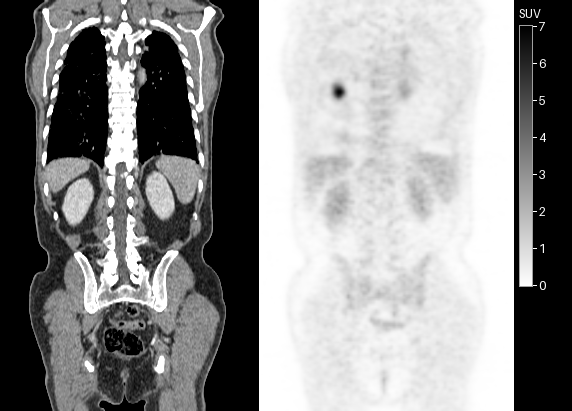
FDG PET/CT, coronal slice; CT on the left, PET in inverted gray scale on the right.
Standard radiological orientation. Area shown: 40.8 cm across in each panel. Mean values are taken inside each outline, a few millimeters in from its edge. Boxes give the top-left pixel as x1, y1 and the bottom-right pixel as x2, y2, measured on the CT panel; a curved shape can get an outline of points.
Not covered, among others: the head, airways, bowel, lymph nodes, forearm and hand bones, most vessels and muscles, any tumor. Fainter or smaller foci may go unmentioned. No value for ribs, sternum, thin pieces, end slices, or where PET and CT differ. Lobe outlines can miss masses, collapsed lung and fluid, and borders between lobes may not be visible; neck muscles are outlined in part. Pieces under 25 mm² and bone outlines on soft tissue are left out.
The plane lies in the back part of the trunk.
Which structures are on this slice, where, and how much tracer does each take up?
The left kidney is at x1=145 y1=171 x2=173 y2=219, SUVmean 1.7. Right kidney, x1=61 y1=178 x2=93 y2=224, SUVmean 1.9. Liver, x1=46 y1=158 x2=90 y2=192, SUVmean 1.7. The left lower lobe is at x1=136 y1=53 x2=195 y2=160, SUVmean 0.7. Right lower lobe x1=46 y1=56 x2=107 y2=166 and x1=98 y1=122 x2=99 y2=128 and x1=51 y1=118 x2=54 y2=123: SUVmean 0.8. Left upper lobe x1=145 y1=32 x2=181 y2=63: SUVmean 0.7. The right upper lobe is at x1=64 y1=28 x2=104 y2=63, SUVmean 0.7. The spleen is at x1=155 y1=156 x2=198 y2=204, SUVmean 1.6. Aorta at x1=138 y1=68 x2=145 y2=85. Left deep back muscles x1=128 y1=0 x2=147 y2=27: SUVmean 0.6. Right deep back muscles, x1=102 y1=0 x2=121 y2=27, SUVmean 0.7. Left gluteus maximus, x1=171 y1=295 x2=215 y2=410, SUVmean 0.6. Right gluteus maximus x1=43 y1=289 x2=92 y2=402: SUVmean 0.6. Left gluteus medius, x1=166 y1=257 x2=193 y2=311, SUVmean 0.6. Right gluteus medius, x1=64 y1=257 x2=83 y2=309, SUVmean 0.5. Left psoas: x1=139 y1=201 x2=141 y2=209. Right psoas: x1=96 y1=190 x2=104 y2=219 and x1=97 y1=229 x2=100 y2=235. Left ilium x1=152 y1=250 x2=177 y2=311: SUVmean 1.3. The left ischium is at x1=154 y1=355 x2=163 y2=372. Right ilium x1=73 y1=251 x2=96 y2=312: SUVmean 1.2. Right ischium at x1=85 y1=360 x2=93 y2=371. The sacrum is at x1=95 y1=268 x2=153 y2=307, SUVmean 1.3. Left scapula outline 208,6 214,12 198,36 201,53 200,91 202,108 201,110 196,110 199,98 200,58 198,45 196,38 190,31 183,31 180,28 182,26 186,30 196,30 202,22 204,9: SUVmean 0.5. Right scapula: outline 43,9 47,9 48,20 53,28 59,30 69,24 69,27 56,31 53,36 45,71 45,95 43,95 43,79 46,51 50,44 51,32 43,16. Vertebrae (parts of 17 levels) x1=122 y1=0 x2=125 y2=3 and x1=122 y1=11 x2=126 y2=20 and x1=105 y1=17 x2=109 y2=23 and x1=139 y1=19 x2=145 y2=25 and x1=116 y1=23 x2=132 y2=33 and x1=108 y1=28 x2=121 y2=44 and x1=125 y1=30 x2=140 y2=44 and x1=111 y1=43 x2=116 y2=53 and x1=128 y1=43 x2=132 y2=55 and x1=109 y1=62 x2=129 y2=76 and x1=110 y1=79 x2=130 y2=91 and x1=110 y1=94 x2=132 y2=106 and x1=111 y1=109 x2=133 y2=123 and x1=111 y1=124 x2=132 y2=138 and x1=109 y1=139 x2=132 y2=157 and x1=108 y1=156 x2=132 y2=174 and x1=108 y1=176 x2=114 y2=192 and x1=126 y1=176 x2=133 y2=189 and x1=108 y1=197 x2=113 y2=205 and x1=127 y1=197 x2=132 y2=207 and x1=108 y1=216 x2=112 y2=228 and x1=127 y1=216 x2=134 y2=228 and x1=126 y1=231 x2=145 y2=250 and x1=103 y1=233 x2=114 y2=249 and x1=126 y1=248 x2=140 y2=271 and x1=95 y1=250 x2=116 y2=271: SUVmean 1.3. Right ribs at outline 92,17 94,17 95,19 99,19 98,22 89,23 88,25 81,27 72,35 70,35 78,24 84,23 87,19 91,19 and x1=101 y1=28 x2=106 y2=37 and x1=61 y1=45 x2=67 y2=53 and x1=106 y1=45 x2=110 y2=50 and x1=107 y1=58 x2=111 y2=65 and x1=56 y1=60 x2=61 y2=68 and x1=52 y1=75 x2=57 y2=83 and x1=107 y1=75 x2=110 y2=82 and x1=50 y1=90 x2=55 y2=98 and x1=109 y1=92 x2=110 y2=97 and x1=46 y1=105 x2=52 y2=117 and x1=109 y1=105 x2=110 y2=112 and x1=108 y1=118 x2=111 y2=127 and x1=43 y1=126 x2=47 y2=138 and x1=108 y1=139 x2=110 y2=145 and x1=42 y1=152 x2=45 y2=164 and x1=105 y1=158 x2=106 y2=164 and x1=43 y1=184 x2=46 y2=194 and x1=54 y1=212 x2=56 y2=219. Left ribs at outline 150,21 158,21 159,23 165,24 177,34 180,40 178,40 174,35 172,35 171,32 167,29 164,29 159,25 154,25 153,23 150,23 and x1=141 y1=30 x2=148 y2=38 and x1=179 y1=45 x2=186 y2=55 and x1=135 y1=47 x2=139 y2=53 and x1=130 y1=58 x2=135 y2=68 and x1=183 y1=60 x2=189 y2=68 and x1=130 y1=73 x2=132 y2=82 and x1=187 y1=77 x2=192 y2=87 and x1=131 y1=88 x2=133 y2=97 and x1=188 y1=94 x2=193 y2=104 and x1=133 y1=101 x2=135 y2=110 and x1=192 y1=111 x2=197 y2=123 and x1=195 y1=129 x2=198 y2=140 and x1=133 y1=139 x2=136 y2=147 and x1=199 y1=152 x2=203 y2=166 and x1=133 y1=158 x2=137 y2=166 and x1=199 y1=180 x2=201 y2=190 and x1=195 y1=214 x2=196 y2=219.
A focus of increased uptake lies in the right lung field, in or next to the right lower lobe, at x1=73 y1=83 x2=85 y2=98; peak SUV 6.9 in this picture.